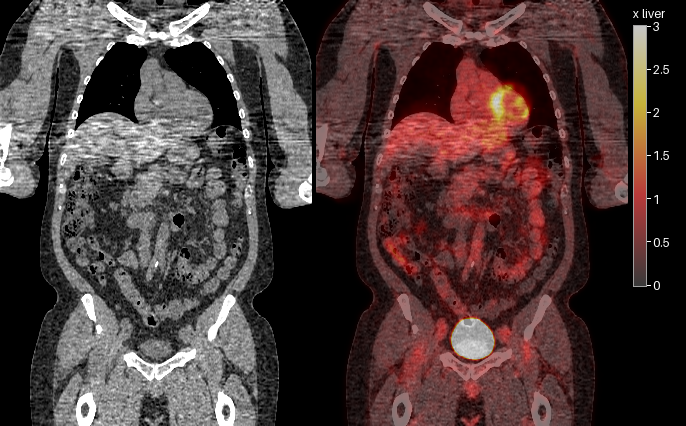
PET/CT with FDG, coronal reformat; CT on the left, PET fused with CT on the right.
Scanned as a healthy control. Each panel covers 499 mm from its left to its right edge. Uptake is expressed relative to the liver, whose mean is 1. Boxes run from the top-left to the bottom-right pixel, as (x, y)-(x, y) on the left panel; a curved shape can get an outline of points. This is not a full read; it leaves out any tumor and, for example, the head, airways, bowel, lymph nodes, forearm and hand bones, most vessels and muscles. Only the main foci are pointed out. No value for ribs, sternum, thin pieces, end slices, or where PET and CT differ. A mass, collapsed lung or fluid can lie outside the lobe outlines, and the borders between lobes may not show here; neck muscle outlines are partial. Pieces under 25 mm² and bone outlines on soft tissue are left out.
The plane lies in the front part of the trunk.
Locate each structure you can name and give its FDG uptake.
Outlined structures:
- Urinary bladder: (140, 340)-(170, 358); peak over 3 x liver, where the scale ends
- Gallbladder: (77, 154)-(108, 166); mean uptake 0.4 times the liver's
- Liver: (63, 114)-(176, 181); here 0.9 times the whole liver's mean
- Left lower lobe: (236, 126)-(240, 129)
- Right middle lobe: (76, 86)-(137, 128); mean uptake 0.3 times the liver's
- Left upper lobe: (165, 44)-(239, 125); mean uptake 0.3 times the liver's
- Right upper lobe: (88, 44)-(145, 90); mean uptake 0.2 times the liver's
- Pancreas: (129, 167)-(186, 207); mean uptake 0.7 times the liver's
- Stomach: (168, 142)-(199, 166); mean uptake 0.7 times the liver's
- Myocardium: (171, 89)-(213, 134); mean uptake 1.9 times the liver's
- Right atrium: (133, 88)-(154, 125); mean uptake 0.9 times the liver's
- Left ventricle: (181, 95)-(207, 129); mean uptake 1.4 times the liver's
- Right ventricle: (149, 83)-(184, 135); mean uptake 1.1 times the liver's
- Aorta: (140, 59)-(160, 96) and (154, 224)-(167, 260); mean uptake 0.8 times the liver's
- Left common iliac artery: (159, 259)-(164, 270)
- Left external iliac artery: (185, 325)-(192, 331)
- Right common iliac artery: (146, 258)-(157, 280); mean uptake 0.7 times the liver's
- Right iliac artery: (120, 319)-(128, 327)
- Left external iliac or femoral vein: (179, 328)-(190, 343); mean uptake 0.8 times the liver's
- Right external iliac or femoral vein: (120, 324)-(131, 340); mean uptake 0.9 times the liver's
- Inferior vena cava: (136, 228)-(150, 263)
- Pulmonary artery: (163, 72)-(182, 84); mean uptake 0.9 times the liver's
- Left gluteus medius: (227, 319)-(250, 350); mean uptake 0.3 times the liver's
- Right gluteus medius: (58, 319)-(75, 352); mean uptake 0.3 times the liver's
- Left gluteus minimus: (220, 309)-(235, 355); mean uptake 0.3 times the liver's
- Right gluteus minimus: (80, 310)-(89, 336)
- Left iliopsoas: (192, 294)-(223, 393); mean uptake 0.4 times the liver's
- Right iliopsoas: (94, 299)-(119, 352) and (88, 360)-(105, 390); mean uptake 0.5 times the liver's
- Left pubic bone: (155, 351)-(194, 380); mean uptake 0.6 times the liver's
- Left ilium: outline (229, 294) (234, 297) (234, 303) (224, 320) (215, 329) (212, 339) (209, 340) (208, 331) (220, 317) (224, 300); mean uptake 0.3 times the liver's
- Right pubic bone: (124, 353)-(153, 380); mean uptake 0.5 times the liver's
- Right ilium: (82, 294)-(95, 320) and (96, 325)-(100, 333); mean uptake 0.4 times the liver's
- Left clavicle: outline (205, 3) (208, 4) (206, 14) (185, 28) (178, 36) (169, 34) (171, 22) (184, 18); mean uptake 0.3 times the liver's
- Right clavicle: outline (110, 1) (133, 18) (144, 20) (144, 33) (137, 33) (125, 22) (111, 14) (107, 6); mean uptake 0.3 times the liver's
- Left femur: (215, 391)-(234, 425); mean uptake 0.2 times the liver's
- Right femur: (76, 391)-(95, 425); mean uptake 0.2 times the liver's
- Left humerus: (308, 173)-(311, 183)
- Right humerus: (0, 123)-(11, 179); mean uptake 0.2 times the liver's
- Sternum: (141, 32)-(168, 44) and (170, 38)-(174, 44)
- Right ribs: (127, 35)-(133, 43) and (107, 42)-(114, 49) and (96, 57)-(102, 65) and (84, 76)-(89, 84) and (77, 95)-(81, 103) and (72, 111)-(76, 119) and (68, 130)-(73, 137) and (61, 155)-(65, 164)
- Left ribs: (181, 35)-(191, 44) and (204, 41)-(209, 47) and (216, 57)-(222, 63) and (227, 75)-(231, 82) and (233, 91)-(238, 100) and (238, 110)-(243, 118) and (243, 129)-(248, 137) and (249, 157)-(252, 167) and (244, 187)-(250, 197)
Increased uptake in or close to the urinary bladder lies at (135, 318)-(177, 359); peak over 3 x liver, where the scale ends. The bladder's uptake reaches beyond its CT outline.